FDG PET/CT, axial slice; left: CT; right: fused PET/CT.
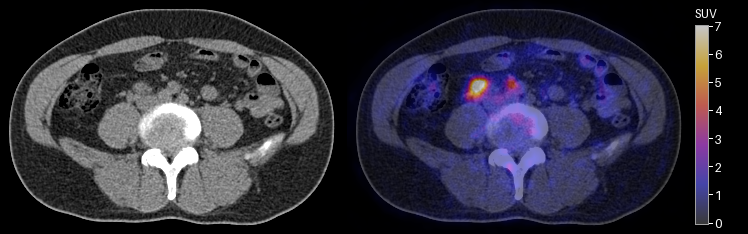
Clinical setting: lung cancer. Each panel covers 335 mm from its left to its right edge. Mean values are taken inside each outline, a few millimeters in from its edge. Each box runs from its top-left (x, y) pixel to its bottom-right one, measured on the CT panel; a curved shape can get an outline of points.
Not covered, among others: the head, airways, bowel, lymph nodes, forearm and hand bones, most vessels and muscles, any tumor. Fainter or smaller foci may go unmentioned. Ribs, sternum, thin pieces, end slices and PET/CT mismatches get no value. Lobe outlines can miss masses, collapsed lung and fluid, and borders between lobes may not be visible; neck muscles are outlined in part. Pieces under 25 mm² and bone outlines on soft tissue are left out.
Level of the iliac crests.
Left common iliac artery: (178, 93) to (188, 103). The right common iliac artery is at (158, 84) to (176, 100). The left deep back muscles are at (180, 159) to (246, 211), SUVmean about 0.6. Right deep back muscles (97, 162) to (163, 209): SUVmean about 0.7. Left psoas (200, 105) to (240, 144): SUVmean about 0.7. The right psoas is at (100, 104) to (137, 146), SUVmean about 0.8. Left ilium: (247, 135) to (281, 157). Vertebrae (parts of two levels) outline (167, 104) (184, 107) (194, 113) (200, 123) (197, 136) (190, 136) (184, 117) (172, 111) (155, 112) and (184, 147) to (197, 162) and (141, 149) to (158, 165) and outline (181, 152) (191, 155) (192, 162) (178, 170) (174, 197) (168, 198) (167, 175) (158, 166) (150, 165) (149, 160) (160, 155) (171, 166): SUVmean about 1.3.
There is increased uptake at (122, 78) to (140, 97) (peak over SUV 7, where the scale ends).